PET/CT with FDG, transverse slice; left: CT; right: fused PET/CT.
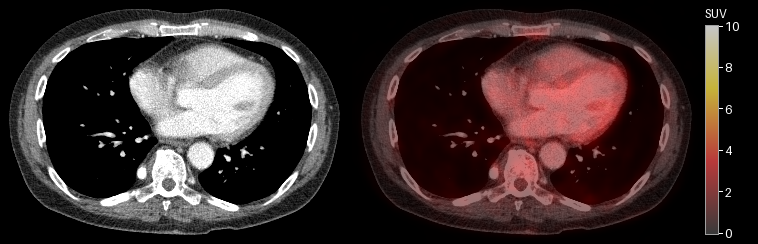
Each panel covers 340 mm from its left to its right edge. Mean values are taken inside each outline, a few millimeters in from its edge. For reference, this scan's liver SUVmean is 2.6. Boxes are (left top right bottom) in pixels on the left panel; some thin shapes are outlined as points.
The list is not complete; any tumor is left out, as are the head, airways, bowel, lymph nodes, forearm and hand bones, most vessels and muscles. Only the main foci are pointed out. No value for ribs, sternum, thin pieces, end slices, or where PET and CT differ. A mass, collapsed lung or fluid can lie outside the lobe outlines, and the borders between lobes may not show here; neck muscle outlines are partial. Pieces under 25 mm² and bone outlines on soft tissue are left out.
The slice passes through the chest.
| Structure | Location | Uptake |
|---|---|---|
| left lower lobe | (199 133 303 203) | SUVmean about 0.8, well below the liver |
| right lower lobe | (44 109 155 197) | SUVmean about 0.8, well below the liver |
| right middle lobe | (42 36 169 114) | SUVmean about 0.5, well below the liver |
| left upper lobe | outline 227,39 268,44 294,61 311,107 303,148 283,135 253,132 267,118 275,103 278,92 275,67 258,52 | SUVmean about 0.5, well below the liver |
| myocardium | outline 247,61 261,62 271,70 275,78 274,100 263,120 251,132 234,140 225,140 218,132 241,126 261,105 265,95 264,76 255,69 248,69 215,92 202,91 196,88 196,84 | SUVmean about 3.1, above the liver |
| left atrium | (158 107 217 135) | SUVmean about 2.6, similar to the liver |
| right atrium | (128 62 175 115) | SUVmean about 2.1, below the liver |
| left ventricle | (188 70 264 131) | SUVmean about 2.7, similar to the liver |
| right ventricle | (168 44 249 85) | SUVmean about 2.0, below the liver |
| aorta | (187 142 214 168) | SUVmean about 2.0, below the liver |
| left deep back muscles | (170 199 217 220) | SUVmean about 0.8 |
| right deep back muscles | (121 198 161 217) | SUVmean about 0.9 |
| sternum | (159 24 198 35) | - |
| vertebrae (parts of two levels) | (136 150 200 203) and (163 201 169 209) | SUVmean about 2.3 |
| right ribs | (87 32 109 41) and (53 49 69 61) and (36 76 46 100) and (38 119 44 146) and (50 169 78 200) and (138 170 146 179) and (102 188 139 205) | - |
| left ribs | (252 35 257 40) and (282 47 298 61) and (309 86 317 108) and (307 126 315 151) and (262 173 295 205) and (207 196 237 209) | - |